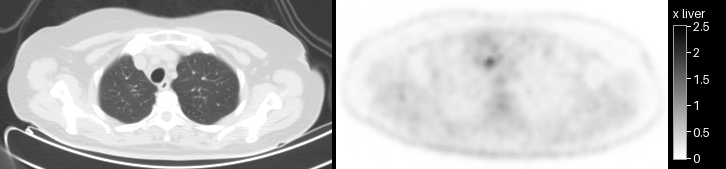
[18F]FDG PET/CT, axial view (lung window); left: CT; right: PET, darker meaning more uptake.
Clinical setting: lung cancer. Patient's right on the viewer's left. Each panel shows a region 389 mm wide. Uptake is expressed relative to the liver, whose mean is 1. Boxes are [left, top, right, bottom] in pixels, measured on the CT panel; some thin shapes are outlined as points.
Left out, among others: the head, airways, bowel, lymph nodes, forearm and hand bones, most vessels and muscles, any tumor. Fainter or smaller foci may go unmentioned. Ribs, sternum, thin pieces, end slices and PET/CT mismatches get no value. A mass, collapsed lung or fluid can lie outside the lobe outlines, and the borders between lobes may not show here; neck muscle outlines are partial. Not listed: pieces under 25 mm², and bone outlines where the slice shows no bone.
Chest.
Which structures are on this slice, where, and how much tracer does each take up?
On this slice:
- Left lower lobe: [181, 105, 216, 124]
- Left upper lobe: [170, 52, 239, 121]; mean uptake 0.2 times the liver's
- Right upper lobe: [97, 54, 157, 122]; mean uptake 0.3 times the liver's
- Left deep back muscles: [171, 127, 190, 140]
- Right deep back muscles: [142, 126, 162, 139]
- Left scapula: outline 271,92 278,95 281,105 267,111 266,120 255,140 248,140 250,129 246,125 227,131 219,137 225,128 252,115; mean uptake 0.4 times the liver's
- Right scapula: outline 59,81 65,83 78,106 96,116 106,127 89,116 77,116 74,119 75,130 67,131 63,102 50,93; mean uptake 0.5 times the liver's
- Sternum: [146, 30, 190, 45]
- Vertebrae (parts of two levels): [159, 92, 175, 100] and [142, 101, 189, 129]
- Right ribs: [123, 42, 137, 55] and [95, 70, 101, 85] and [94, 106, 103, 117] and [118, 107, 155, 130]
- Left ribs: [203, 42, 213, 52] and [237, 70, 243, 86] and [235, 102, 244, 114] and [177, 108, 221, 131]